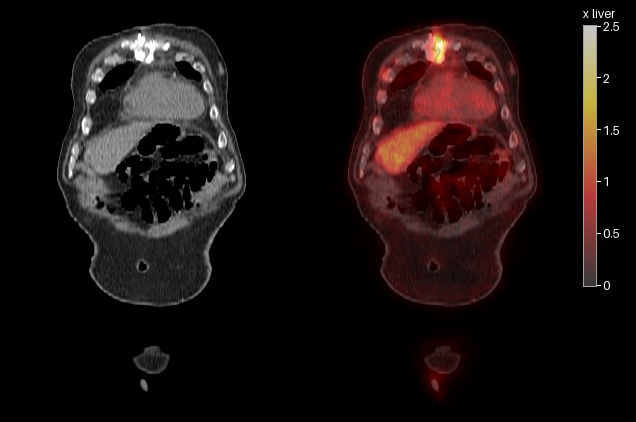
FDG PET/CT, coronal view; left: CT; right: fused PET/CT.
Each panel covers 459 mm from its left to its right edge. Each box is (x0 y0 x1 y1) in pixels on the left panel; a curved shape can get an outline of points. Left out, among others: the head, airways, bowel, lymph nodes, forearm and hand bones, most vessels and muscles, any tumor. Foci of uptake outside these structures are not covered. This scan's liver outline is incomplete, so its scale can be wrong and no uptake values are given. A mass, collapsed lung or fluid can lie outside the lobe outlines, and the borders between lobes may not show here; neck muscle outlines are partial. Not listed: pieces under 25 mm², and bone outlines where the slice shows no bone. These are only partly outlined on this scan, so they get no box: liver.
The plane lies in the front part of the trunk.
| Structure | Location |
|---|---|
| right middle lobe | (103 81 119 87) |
| left upper lobe | (177 63 200 80) |
| right upper lobe | (101 63 132 87) |
| stomach | (136 122 184 155) |
| myocardium | (166 84 203 118) |
| left ventricle | (176 94 197 115) |
| right ventricle | (126 75 176 121) |
| sternum | (133 38 156 65) |
| left ribs | (195 66 203 71) and (204 81 211 93) and (210 106 216 118) and (220 131 226 143) |